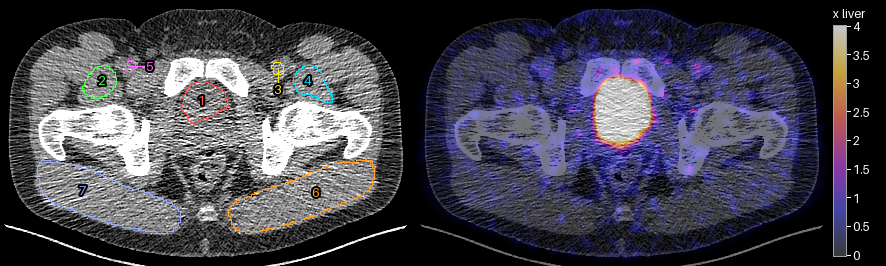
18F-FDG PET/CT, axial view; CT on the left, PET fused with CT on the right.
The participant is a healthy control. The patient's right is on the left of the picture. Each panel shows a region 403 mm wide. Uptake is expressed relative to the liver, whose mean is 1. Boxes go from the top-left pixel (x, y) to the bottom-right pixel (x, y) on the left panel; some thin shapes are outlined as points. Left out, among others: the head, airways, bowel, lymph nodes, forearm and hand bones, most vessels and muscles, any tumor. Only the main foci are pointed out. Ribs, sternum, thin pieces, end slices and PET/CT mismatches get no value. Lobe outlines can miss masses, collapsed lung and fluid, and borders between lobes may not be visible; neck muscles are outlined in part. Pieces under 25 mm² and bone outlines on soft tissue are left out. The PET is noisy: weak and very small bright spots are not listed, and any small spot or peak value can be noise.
Pelvic level.
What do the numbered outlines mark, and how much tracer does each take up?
1: urinary bladder, peak over 4 x liver, where the scale ends
2: right iliopsoas, mean uptake 0.2 times the liver's
3: left femoral vein
4: left iliopsoas, mean uptake 0.3 times the liver's
5: right femoral vein
6: left gluteus maximus, mean uptake 0.2 times the liver's
7: right gluteus maximus, mean uptake 0.2 times the liver's
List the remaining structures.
Right femoral artery: (119, 60) to (124, 67)
Left acetabulum and ischium: (261, 117) to (297, 176); mean uptake 0.5 times the liver's
Left pubic bone: (205, 59) to (247, 96); mean uptake 0.7 times the liver's
Right acetabulum and ischium: (117, 119) to (150, 176); mean uptake 0.4 times the liver's
Right pubic bone: (164, 57) to (203, 96); mean uptake 0.8 times the liver's
Coccyx or lowest sacrum: (201, 206) to (213, 219)
Left femur: (278, 102) to (371, 158); mean uptake 0.2 times the liver's
Right femur: (38, 104) to (134, 159); mean uptake 0.2 times the liver's
Increased uptake in or close to the urinary bladder lies at (177, 75) to (237, 148); peak over 4 x liver, where the scale ends. The bladder's uptake reaches beyond its CT outline.